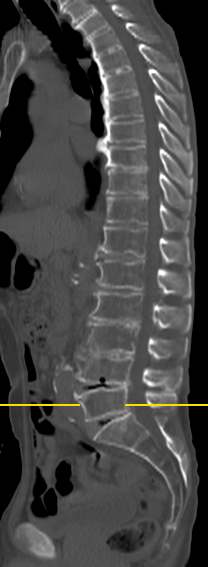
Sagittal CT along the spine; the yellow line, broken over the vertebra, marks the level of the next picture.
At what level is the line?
Level: L5.
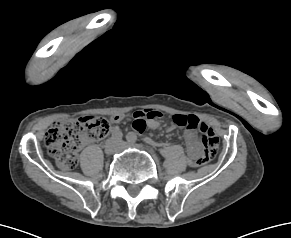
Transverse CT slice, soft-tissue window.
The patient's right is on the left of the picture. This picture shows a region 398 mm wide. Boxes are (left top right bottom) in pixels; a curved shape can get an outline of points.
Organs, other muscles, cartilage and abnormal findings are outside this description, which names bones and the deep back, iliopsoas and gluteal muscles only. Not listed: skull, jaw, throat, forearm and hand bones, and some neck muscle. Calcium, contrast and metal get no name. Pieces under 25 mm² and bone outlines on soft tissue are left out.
Anatomy:
L5 vertebra: (102 151 156 189) and outline 119,186 123,187 126,193 133,198 146,187 153,197 144,197 139,201 135,206 135,214 131,218 128,216 126,199 120,195 114,195
Left ilium: outline 232,125 237,128 236,153 233,160 212,179 195,187 183,201 180,212 174,219 170,219 166,208 175,192 178,179 192,181 202,179 213,172 224,156 227,146 225,136 229,133 229,126
Right ilium: outline 29,133 34,136 40,157 48,168 70,179 91,183 93,193 100,204 95,215 91,215 75,191 51,178 20,151 21,140
Sacrum: (166 179 177 193)
Left deep back muscles: (138 203 164 223)
Right deep back muscles: (101 198 126 221)
Left gluteus maximus: (184 201 211 214)
Right gluteus maximus: (62 201 79 209)
Left gluteus medius: outline 241,147 245,151 245,167 238,178 222,191 187,206 188,199 194,192 215,180 233,163
Right gluteus medius: outline 24,160 34,165 48,179 75,193 80,205 45,189 33,180 23,167
Left psoas: (161 145 186 174)
Left iliacus: outline 223,148 222,158 213,171 197,178 184,178 184,174 213,163 220,156
Right psoas: (80 146 103 176)
Right iliacus: (59 171 83 179)